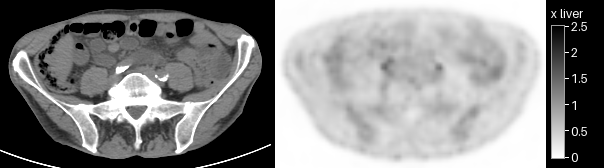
[18F]FDG PET/CT, transverse slice; left: CT; right: PET, darker meaning more uptake.
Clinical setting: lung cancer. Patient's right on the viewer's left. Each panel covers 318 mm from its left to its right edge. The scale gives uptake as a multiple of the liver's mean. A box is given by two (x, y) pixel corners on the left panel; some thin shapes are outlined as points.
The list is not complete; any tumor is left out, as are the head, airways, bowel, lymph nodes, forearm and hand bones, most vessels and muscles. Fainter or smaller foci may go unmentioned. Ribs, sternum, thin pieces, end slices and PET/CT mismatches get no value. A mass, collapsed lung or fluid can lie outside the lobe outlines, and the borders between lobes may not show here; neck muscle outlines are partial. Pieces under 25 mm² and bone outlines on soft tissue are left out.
Pelvic level.
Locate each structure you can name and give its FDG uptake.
The liver is at (54, 35)-(72, 77), here 1.0 times the whole liver's mean. Left iliac artery at (155, 70)-(167, 80). The right iliac artery is at (115, 57)-(133, 72). Left iliac vein: (138, 66)-(154, 78). Right iliac vein: (109, 73)-(119, 84). The left deep back muscles are at (143, 129)-(172, 155), mean uptake 0.4 times the liver's. The right deep back muscles are at (100, 126)-(132, 156), mean uptake 0.4 times the liver's. The left gluteus maximus is at (196, 133)-(214, 143). Left gluteus medius, outline (253, 59) (258, 63) (256, 76) (214, 127) (200, 133) (198, 129) (206, 114) (237, 82), mean uptake 0.4 times the liver's. The right gluteus medius is at outline (26, 85) (70, 118) (78, 135) (72, 135) (56, 123), mean uptake 0.4 times the liver's. Left psoas, (167, 64)-(192, 90), mean uptake 0.3 times the liver's. Left iliacus: outline (234, 59) (236, 59) (235, 69) (219, 90) (205, 99) (190, 98) (191, 95) (203, 91) (225, 77). Right psoas (80, 68)-(107, 94): mean uptake 0.5 times the liver's. Right iliacus: (52, 93)-(79, 103). Left ilium, outline (242, 35) (253, 41) (246, 66) (204, 111) (196, 124) (191, 142) (176, 152) (177, 124) (186, 114) (189, 104) (213, 98) (231, 79) (238, 65) (238, 39), mean uptake 0.8 times the liver's. Right ilium, outline (21, 51) (26, 53) (36, 80) (49, 94) (69, 105) (86, 106) (97, 133) (95, 152) (82, 145) (81, 132) (71, 116) (25, 81) (15, 70) (13, 61), mean uptake 0.8 times the liver's. Sacrum, outline (151, 93) (166, 101) (188, 103) (187, 109) (161, 120) (157, 117) (147, 119) (140, 126) (137, 136) (134, 126) (126, 118) (118, 119) (116, 116) (113, 119) (104, 119) (87, 109) (89, 105) (104, 103) (114, 96) (144, 97), mean uptake 0.7 times the liver's. The vertebra is at (115, 73)-(159, 96), mean uptake 0.7 times the liver's.